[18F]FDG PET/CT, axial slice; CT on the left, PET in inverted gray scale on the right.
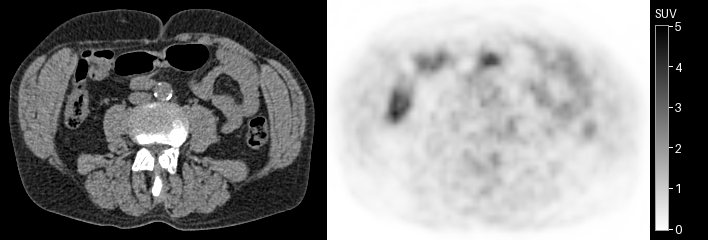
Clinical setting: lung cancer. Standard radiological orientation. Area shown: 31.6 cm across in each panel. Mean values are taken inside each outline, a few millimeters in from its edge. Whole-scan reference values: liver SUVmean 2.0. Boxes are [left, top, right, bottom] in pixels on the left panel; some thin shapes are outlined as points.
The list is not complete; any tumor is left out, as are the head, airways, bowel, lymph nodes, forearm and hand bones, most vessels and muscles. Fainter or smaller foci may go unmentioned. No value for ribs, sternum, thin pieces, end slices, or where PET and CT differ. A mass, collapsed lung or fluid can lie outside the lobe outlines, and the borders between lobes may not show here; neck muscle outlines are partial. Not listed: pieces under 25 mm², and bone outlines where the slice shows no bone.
Abdominal level.
[{"structure": "aorta", "location": "[153, 82, 172, 98]", "uptake": "SUVmean 1.4, below the liver"}, {"structure": "inferior vena cava", "location": "[129, 92, 149, 103]"}, {"structure": "left deep back muscles", "location": "[167, 166, 225, 214]", "uptake": "SUVmean 0.8"}, {"structure": "right deep back muscles", "location": "[87, 167, 149, 212]", "uptake": "SUVmean 0.7"}, {"structure": "left psoas", "location": "[189, 106, 214, 151]", "uptake": "SUVmean 0.9"}, {"structure": "right psoas", "location": "[104, 106, 128, 149]", "uptake": "SUVmean 0.8"}, {"structure": "vertebrae (parts of two levels)", "location": "outline 176,126 185,127 186,135 177,147 179,154 175,171 170,172 172,159 166,150 172,146 160,141 140,143 136,136 166,133 and [132, 149, 148, 169] and [140, 155, 152, 169] and [160, 155, 168, 168] and [152, 179, 160, 194]"}]